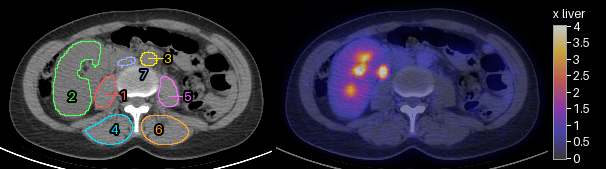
PET/CT with FDG, transverse slice; CT on the left, PET fused with CT on the right.
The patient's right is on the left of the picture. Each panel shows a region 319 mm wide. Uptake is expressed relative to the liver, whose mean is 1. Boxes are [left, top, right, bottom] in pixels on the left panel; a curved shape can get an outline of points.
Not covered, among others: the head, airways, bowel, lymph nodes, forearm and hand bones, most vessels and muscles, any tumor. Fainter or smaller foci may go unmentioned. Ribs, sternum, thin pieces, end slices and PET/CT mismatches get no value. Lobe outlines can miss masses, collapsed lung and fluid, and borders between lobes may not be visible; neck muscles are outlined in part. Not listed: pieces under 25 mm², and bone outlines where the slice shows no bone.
The slice passes through the abdomen.
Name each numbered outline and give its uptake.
1: right psoas, mean uptake 0.5 times the liver's
2: right kidney, mean uptake 1.4 times the liver's
3: aorta
4: right deep back muscles, mean uptake 0.4 times the liver's
5: left psoas, mean uptake 0.2 times the liver's
6: left deep back muscles, mean uptake 0.3 times the liver's
7: inferior vena cava
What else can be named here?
Vertebra: [125, 106, 148, 131]
Increased uptake in or close to the right kidney lies at [69, 83, 80, 96] and [75, 51, 95, 76]; highest among them: peak above 4 times the liver's mean, the top of the scale.
There is also increased uptake at [100, 65, 112, 78] (peak above 4 times the liver's mean, the top of the scale).